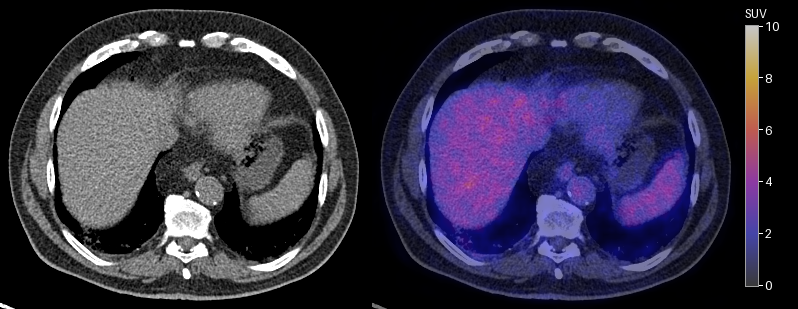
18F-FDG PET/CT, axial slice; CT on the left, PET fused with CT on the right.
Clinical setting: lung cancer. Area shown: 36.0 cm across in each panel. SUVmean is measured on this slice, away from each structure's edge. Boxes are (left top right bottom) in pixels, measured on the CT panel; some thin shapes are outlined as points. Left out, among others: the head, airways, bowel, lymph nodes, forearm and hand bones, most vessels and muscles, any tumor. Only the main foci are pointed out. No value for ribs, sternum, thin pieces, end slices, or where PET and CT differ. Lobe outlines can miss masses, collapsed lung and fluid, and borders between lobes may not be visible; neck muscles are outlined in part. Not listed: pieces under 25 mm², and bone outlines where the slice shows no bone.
Level of the lung bases and upper abdomen.
[{"structure": "liver", "location": "(58 84 172 224)", "uptake": "SUVmean 3.4"}, {"structure": "left lower lobe", "location": "outline 313,131 317,131 322,147 322,161 317,201 308,229 277,257 260,261 242,257 216,229 215,217 224,206 226,194 235,184 240,196 241,215 252,225 271,224 294,213 306,200 315,180 318,157 313,146", "uptake": "SUVmean 1.2"}, {"structure": "right lower lobe", "location": "outline 155,162 152,172 157,192 163,197 163,216 151,238 138,249 121,255 98,253 81,243 59,218 56,182 61,203 79,224 90,228 114,227 135,206", "uptake": "SUVmean 1.4"}, {"structure": "right middle lobe", "location": "outline 126,53 137,55 105,73 94,86 79,90 62,110 65,96 81,74 116,54"}, {"structure": "spleen", "location": "(249 159 311 218)", "uptake": "SUVmean 3.3"}, {"structure": "stomach", "location": "(239 139 282 189)", "uptake": "SUVmean 1.2"}, {"structure": "myocardium", "location": "(212 97 268 149)", "uptake": "SUVmean 2.0"}, {"structure": "right ventricle", "location": "(186 80 266 120)", "uptake": "SUVmean 1.9"}, {"structure": "aorta", "location": "(195 176 223 204)", "uptake": "SUVmean 2.5"}, {"structure": "inferior vena cava", "location": "(153 125 177 150)", "uptake": "SUVmean 2.5"}, {"structure": "left deep back muscles", "location": "(192 259 241 278)", "uptake": "SUVmean 1.0"}, {"structure": "right deep back muscles", "location": "(130 256 180 275)", "uptake": "SUVmean 1.0"}, {"structure": "vertebrae (parts of three levels)", "location": "(165 199 208 215) and (166 217 209 238) and (169 242 178 249) and (195 244 203 249) and (167 248 208 261) and (182 268 189 278)"}, {"structure": "right ribs", "location": "(81 45 114 70) and (50 99 60 130) and (47 161 54 192) and outline 64,231 74,237 93,256 112,264 96,264 82,255 67,240 and (162 233 167 242)"}, {"structure": "left ribs", "location": "outline 266,50 282,57 294,71 295,78 269,63 262,56 and (316 111 326 146) and (318 174 326 206) and (250 250 297 270)"}]